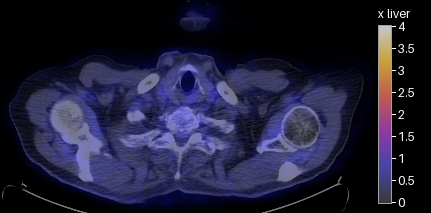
[18F]FDG PET/CT, axial slice; PET fused with CT.
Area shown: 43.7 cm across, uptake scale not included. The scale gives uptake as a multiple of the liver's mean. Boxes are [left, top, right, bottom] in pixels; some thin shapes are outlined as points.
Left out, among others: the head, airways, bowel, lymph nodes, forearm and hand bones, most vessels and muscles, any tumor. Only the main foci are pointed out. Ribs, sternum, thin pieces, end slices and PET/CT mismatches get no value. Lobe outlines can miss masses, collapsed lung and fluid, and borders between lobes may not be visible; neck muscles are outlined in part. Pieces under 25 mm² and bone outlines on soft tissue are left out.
The slice passes through the thoracic inlet.
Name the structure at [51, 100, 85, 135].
Right humerus, about 0.2 x liver.
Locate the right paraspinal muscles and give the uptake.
At [149, 149, 174, 173]; about 0.4 x liver.
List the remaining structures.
Right scapula: [62, 124, 102, 180]; about 0.4 x liver
Right clavicle: [138, 74, 157, 93]
Left ribs: [199, 115, 233, 132] and [208, 136, 225, 149]
Vertebrae (parts of three levels): [184, 107, 191, 111] and [166, 111, 198, 130] and outline 166,133 172,136 174,144 180,148 188,143 192,135 198,134 214,150 207,153 196,148 194,142 182,153 178,167 178,157 173,149 152,149 149,146 and [175, 170, 178, 178]; about 0.7 x liver
Left paraspinal muscles: [184, 150, 208, 173]; about 0.4 x liver
Left scapula: [258, 133, 295, 152] and [279, 162, 301, 180]; about 0.4 x liver
Left lobe of the thyroid: [200, 94, 204, 100]
Right ribs: [128, 111, 144, 122] and [122, 130, 159, 146]
Right lobe of the thyroid: [165, 86, 175, 100]
Left humerus: [280, 106, 319, 149]; about 0.2 x liver
Left clavicle: [218, 83, 236, 104]